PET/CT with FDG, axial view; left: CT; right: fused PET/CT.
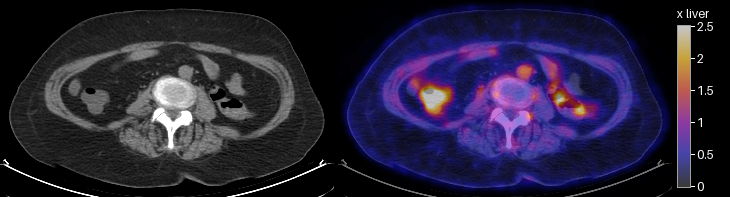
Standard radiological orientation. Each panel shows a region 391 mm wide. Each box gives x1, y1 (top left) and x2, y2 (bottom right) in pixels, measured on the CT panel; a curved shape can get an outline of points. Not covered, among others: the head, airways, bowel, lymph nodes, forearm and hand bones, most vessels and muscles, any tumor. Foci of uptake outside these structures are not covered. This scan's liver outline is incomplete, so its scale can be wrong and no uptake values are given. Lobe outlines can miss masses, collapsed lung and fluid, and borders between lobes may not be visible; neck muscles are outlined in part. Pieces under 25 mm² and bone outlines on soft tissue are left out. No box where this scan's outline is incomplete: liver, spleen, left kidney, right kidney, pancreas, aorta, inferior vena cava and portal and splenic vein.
The slice passes through the abdomen.
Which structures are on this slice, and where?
On this slice:
- Left deep back muscles: x1=177 y1=126 x2=219 y2=158
- Right deep back muscles: x1=121 y1=123 x2=166 y2=155
- Left psoas: x1=197 y1=90 x2=214 y2=119
- Right psoas: x1=129 y1=89 x2=150 y2=114
- Vertebrae (parts of two levels): x1=156 y1=78 x2=184 y2=97 and x1=151 y1=108 x2=163 y2=121 and x1=182 y1=111 x2=191 y2=122 and outline 162,114 172,122 181,116 184,116 188,121 187,124 182,123 174,130 171,147 168,146 169,138 166,126 157,120